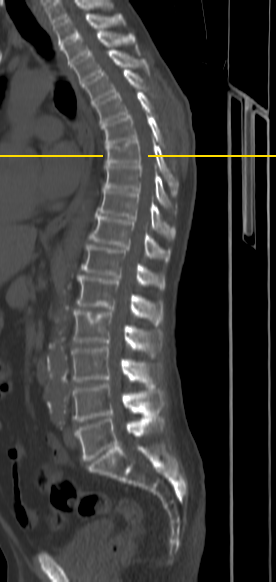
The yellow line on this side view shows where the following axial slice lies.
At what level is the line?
The line runs through the body of T8.
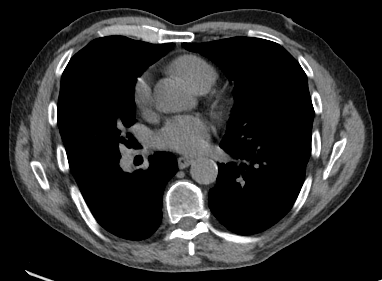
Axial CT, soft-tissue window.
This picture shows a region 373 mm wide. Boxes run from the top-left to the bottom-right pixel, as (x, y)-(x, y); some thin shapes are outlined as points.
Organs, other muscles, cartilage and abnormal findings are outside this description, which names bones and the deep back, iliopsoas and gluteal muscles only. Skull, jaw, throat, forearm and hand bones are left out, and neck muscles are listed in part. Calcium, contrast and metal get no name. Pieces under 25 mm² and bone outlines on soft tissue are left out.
The part of T7 is at (189, 242)-(193, 254). The T8 vertebra is at (166, 182)-(204, 223) and (169, 226)-(207, 238). Left rib 4 at (251, 32)-(281, 43). The left rib 5 is at (299, 58)-(312, 77). Left rib 6: (312, 94)-(321, 113). Left rib 7 at (311, 133)-(320, 157). Left rib 8 at (294, 180)-(309, 212). Left rib 9 at (216, 232)-(253, 241). Right rib 5 at (55, 51)-(70, 75). The right rib 6 is at (49, 103)-(56, 125). Right rib 7 at (57, 148)-(68, 172). Right rib 8: outline (73, 189) (79, 194) (96, 223) (98, 231) (105, 239) (97, 235) (86, 223) (73, 198). The sternum is at (157, 30)-(193, 42). Left scapula at (324, 139)-(345, 177). Right scapula: (31, 162)-(48, 188). The left paraspinal muscles are at (196, 236)-(236, 255). Right paraspinal muscles: (155, 240)-(185, 259).